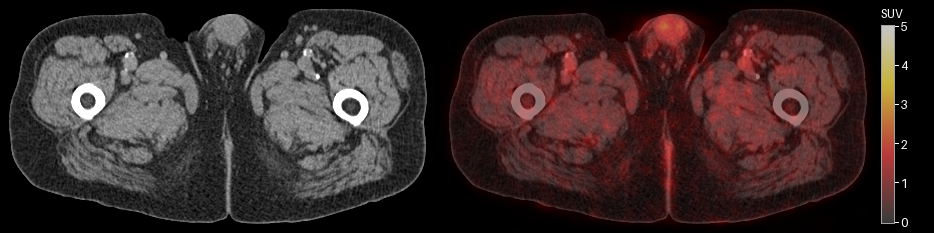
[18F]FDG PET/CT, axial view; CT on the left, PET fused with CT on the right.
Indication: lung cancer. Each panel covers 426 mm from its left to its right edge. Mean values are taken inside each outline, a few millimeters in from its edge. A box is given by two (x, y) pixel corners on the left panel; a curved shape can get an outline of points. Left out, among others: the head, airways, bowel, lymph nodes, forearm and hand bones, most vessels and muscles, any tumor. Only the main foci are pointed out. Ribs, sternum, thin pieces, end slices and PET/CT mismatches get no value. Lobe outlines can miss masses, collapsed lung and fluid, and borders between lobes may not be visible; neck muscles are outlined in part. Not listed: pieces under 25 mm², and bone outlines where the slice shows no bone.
Level of the upper thighs, below the pelvic bones.
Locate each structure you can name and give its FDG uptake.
Left gluteus maximus, (301, 142)-(384, 194), mean SUV 0.6. Right gluteus maximus (64, 143)-(150, 188): mean SUV 0.5. The left femur is at (333, 88)-(368, 124), mean SUV 0.6. Right femur (71, 83)-(104, 119): mean SUV 0.7.